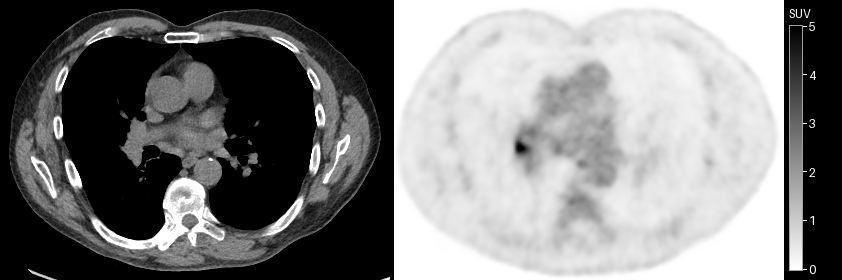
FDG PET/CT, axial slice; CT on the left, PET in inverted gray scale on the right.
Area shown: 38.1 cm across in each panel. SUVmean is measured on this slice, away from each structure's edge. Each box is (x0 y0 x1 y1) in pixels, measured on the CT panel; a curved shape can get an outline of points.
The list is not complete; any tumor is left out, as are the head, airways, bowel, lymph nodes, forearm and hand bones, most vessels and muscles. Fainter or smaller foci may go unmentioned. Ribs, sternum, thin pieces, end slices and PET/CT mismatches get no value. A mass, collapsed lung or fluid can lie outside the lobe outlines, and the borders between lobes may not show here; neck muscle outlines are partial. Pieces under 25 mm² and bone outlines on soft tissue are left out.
Chest.
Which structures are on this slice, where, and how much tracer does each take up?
The left lower lobe is at (211 128 313 229) and (229 150 240 155), SUVmean 0.5. Right lower lobe, (78 154 180 239), SUVmean 0.6. Right middle lobe, (63 90 143 169), SUVmean 0.6. Left upper lobe (183 37 316 153): SUVmean 0.4. The right upper lobe is at (63 37 177 119), SUVmean 0.4. The left atrium is at (182 128 200 142). The aorta is at (154 76 186 112) and (194 159 222 186), SUVmean 1.9. The main pulmonary artery is at (185 65 214 101), SUVmean 1.9. Pulmonary artery: (133 127 167 147). Left deep back muscles (198 236 237 253): SUVmean 0.8. Right deep back muscles (161 238 189 258): SUVmean 0.8. Left scapula: (324 136 349 182). Right scapula: outline 33,157 47,167 55,196 51,194 45,180 35,167 32,161. Sternum at (164 32 199 42). Vertebrae (parts of two levels), (169 179 192 191) and outline 193,183 204,193 201,218 220,230 223,237 217,239 195,230 199,220 194,214 185,213 180,223 186,230 161,249 159,246 176,225 166,204 192,198 and (188 233 195 244), SUVmean 1.8. The right ribs are at (85 29 109 45) and (55 68 66 92) and (54 117 62 139) and (66 161 81 189) and outline 167,213 173,221 172,226 156,245 149,248 131,248 111,242 94,224 96,221 126,239 148,240 163,227. The left ribs are at (274 38 298 52) and (308 71 320 90) and (315 106 324 127) and (309 146 319 175) and outline 298,200 301,201 299,208 289,223 279,231 263,235 and (204 208 216 223).
A focus of increased uptake lies in the chest, right of the midline, next to the right middle lobe and the right lower lobe, at (122 142 132 152); peak above SUV 5, the top of the scale.